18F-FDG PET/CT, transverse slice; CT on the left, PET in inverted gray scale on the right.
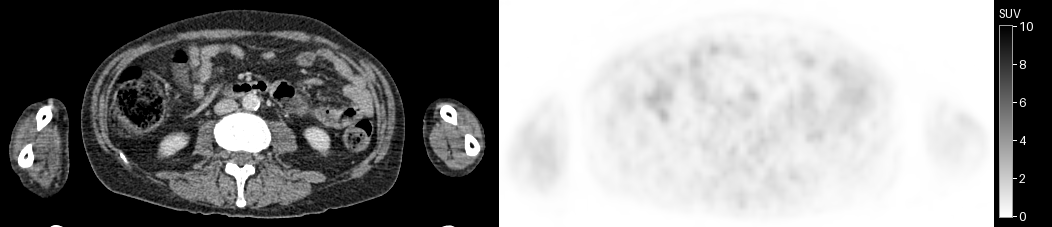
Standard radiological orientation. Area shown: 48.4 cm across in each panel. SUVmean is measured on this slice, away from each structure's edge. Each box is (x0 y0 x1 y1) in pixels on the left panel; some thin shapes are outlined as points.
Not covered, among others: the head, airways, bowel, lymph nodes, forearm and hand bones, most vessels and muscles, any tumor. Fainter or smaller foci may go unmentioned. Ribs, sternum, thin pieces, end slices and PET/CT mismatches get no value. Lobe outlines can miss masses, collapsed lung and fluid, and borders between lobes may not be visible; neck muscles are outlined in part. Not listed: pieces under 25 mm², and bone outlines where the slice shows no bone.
Abdominal level.
Left kidney at (305 127 329 152). Right kidney: (159 133 187 155). The aorta is at (242 93 259 109), SUVmean about 1.5. The inferior vena cava is at (214 99 236 114), SUVmean about 1.4. Left deep back muscles (247 170 307 206): SUVmean about 0.9. Right deep back muscles, (174 170 235 203), SUVmean about 0.9. Left psoas (271 121 295 154): SUVmean about 1.0. Right psoas (194 122 213 155): SUVmean about 1.0. Vertebra (214 113 270 151) and outline 227,164 236,165 239,170 245,165 252,165 252,174 248,175 242,184 244,199 242,206 237,204 237,179 225,171: SUVmean about 1.2.